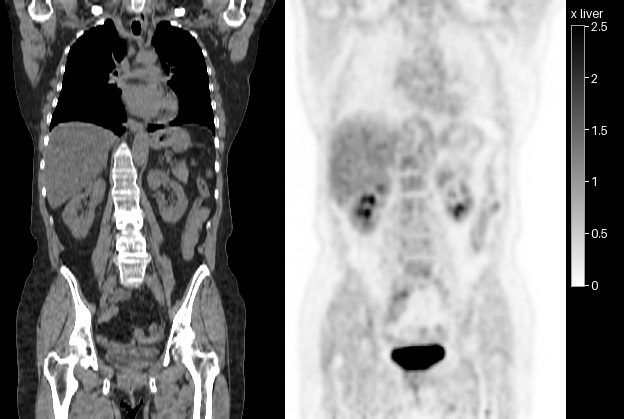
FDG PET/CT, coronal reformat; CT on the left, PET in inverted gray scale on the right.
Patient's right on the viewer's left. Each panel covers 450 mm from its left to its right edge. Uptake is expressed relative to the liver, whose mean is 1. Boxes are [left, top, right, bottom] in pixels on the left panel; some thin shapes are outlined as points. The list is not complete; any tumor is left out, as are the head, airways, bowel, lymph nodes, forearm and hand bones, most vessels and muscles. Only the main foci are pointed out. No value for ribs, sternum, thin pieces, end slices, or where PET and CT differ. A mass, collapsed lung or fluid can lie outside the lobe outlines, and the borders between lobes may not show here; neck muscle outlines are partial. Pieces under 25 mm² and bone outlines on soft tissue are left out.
The plane lies in the middle of the trunk.
On this slice:
Left adrenal gland: [158, 156, 160, 162]
Right adrenal gland: [100, 159, 106, 174]
Urinary bladder: [106, 347, 157, 365]; peak above 2.5 times the liver's mean, the top of the scale
Left kidney: [147, 169, 188, 221]; mean uptake 1.2 times the liver's
Right kidney: [62, 178, 105, 237]; mean uptake 1.2 times the liver's
Liver: [44, 122, 113, 208]; mean uptake on this slice 1.0 times the whole liver's mean
Left lower lobe: [174, 97, 214, 133] and [148, 125, 161, 130]; mean uptake 0.2 times the liver's
Right lower lobe: [51, 81, 125, 127]; mean uptake 0.3 times the liver's
Right middle lobe: [73, 78, 117, 96]
Left upper lobe: [152, 22, 208, 108]; mean uptake 0.2 times the liver's
Right upper lobe: [63, 19, 126, 80]; mean uptake 0.2 times the liver's
Pancreas: [171, 163, 188, 183]; mean uptake 0.6 times the liver's
Spleen: [205, 169, 213, 177]
Stomach: [150, 128, 190, 149]; mean uptake 0.6 times the liver's
Myocardium: [156, 94, 177, 121]
Left atrium: [123, 84, 161, 118]; mean uptake 0.7 times the liver's
Left ventricle: [158, 100, 165, 112]
Aorta: [132, 128, 149, 165] and [137, 50, 157, 62]; mean uptake 0.8 times the liver's
Left iliac vein: [145, 272, 163, 305]; mean uptake 0.7 times the liver's
Right iliac vein: [100, 275, 115, 305]
Portal and splenic vein: [167, 156, 169, 162]
Pulmonary artery: [122, 66, 158, 77]; mean uptake 0.8 times the liver's
Left gluteus medius: [201, 278, 223, 346]; mean uptake 0.5 times the liver's
Right gluteus medius: [40, 275, 66, 355]; mean uptake 0.6 times the liver's
Left gluteus minimus: [191, 297, 209, 349]; mean uptake 0.5 times the liver's
Right gluteus minimus: outline 68,300 72,300 74,306 74,324 65,346 59,349 58,352 53,352 65,327; mean uptake 0.6 times the liver's
Left psoas: outline 142,194 144,194 145,199 147,203 147,205 149,206 149,208 151,209 151,212 152,213 152,215 154,216 155,221 157,225 157,230 158,231 158,234 160,238 160,246 161,247 161,249 163,250 163,255 165,256 165,259 166,260 166,262 168,263 168,265 169,266 169,271 171,272 171,290 169,294 169,299 168,300 169,305 170,306 173,306 174,305 174,303 176,303 177,302 177,300 180,300 181,299 181,297 183,296 183,291 185,291 186,290 187,285 190,285 189,290 187,294 187,296 186,296 185,297 185,299 183,300 182,305 180,306 180,309 178,310 178,312 176,312 175,313 175,315 170,315 170,313 169,312 169,303 167,302 166,297 164,293 164,288 162,287 162,285 161,284 161,278 160,277 160,275 158,274 158,269 156,265 156,256 154,252 153,247 152,246 152,238 150,234 150,228 149,227 149,225 147,224 147,213 146,212 146,209 145,208 145,206 144,205 142,205; mean uptake 0.4 times the liver's
Right psoas: [95, 197, 111, 284]; mean uptake 0.4 times the liver's
Right iliopsoas: [79, 288, 91, 312]
Left ilium and acetabulum: outline 200,266 206,266 208,274 205,274 200,281 193,297 189,322 189,327 193,331 192,340 180,340 177,346 173,347 172,352 168,353 168,362 167,365 164,365 167,344 175,316 178,315 181,306 185,302 194,275; mean uptake 0.5 times the liver's
Left inferior pubic (ischiopubic) ramus: [148, 378, 155, 393]
Right ilium and acetabulum: outline 62,266 65,266 74,278 78,296 88,310 90,316 89,334 97,368 92,368 91,365 87,365 85,368 84,365 81,365 81,360 84,359 83,350 79,349 78,346 71,346 70,338 76,324 76,306 67,278 62,274; mean uptake 0.7 times the liver's
Right inferior pubic (ischiopubic) ramus: [103, 378, 109, 393]
Left clavicle: [175, 9, 183, 15]
Right clavicle: [92, 6, 101, 15]
Left femur: [172, 338, 218, 418]; mean uptake 0.4 times the liver's
Right femur: [44, 344, 86, 418]; mean uptake 0.5 times the liver's
Left humerus: [224, 0, 245, 27]; mean uptake 0.3 times the liver's
Right humerus: [29, 0, 52, 21]; mean uptake 0.3 times the liver's
Vertebrae (parts of 8 levels): [131, 0, 144, 12] and [117, 144, 129, 152] and [113, 156, 135, 171] and [112, 175, 138, 193] and [114, 197, 141, 215] and [116, 216, 142, 234] and [116, 235, 146, 259] and [117, 260, 147, 284]; mean uptake 0.9 times the liver's
Right ribs: [96, 19, 102, 27] and [77, 31, 82, 37] and [65, 47, 69, 52] and [61, 66, 64, 74] and [57, 84, 61, 90] and [53, 100, 56, 105] and [47, 116, 50, 124] and [44, 134, 47, 143] and [40, 159, 43, 168] and [43, 188, 44, 196] and [50, 219, 52, 224]
Left ribs: [171, 22, 179, 27] and [191, 31, 196, 37] and [202, 50, 205, 55] and [207, 69, 210, 74] and [209, 84, 212, 90] and [211, 100, 215, 108] and [214, 119, 218, 127] and [215, 138, 218, 146] and [215, 163, 218, 171] and [215, 191, 218, 199] and [208, 222, 210, 227]
On PET there is increased uptake at [171, 206, 177, 215], in or next to the left kidney (peak uptake 2.3 times the liver's mean). On PET there is increased uptake at [75, 209, 84, 218] and [79, 197, 89, 202], in or next to the right kidney (highest among them: peak above 2.5 times the liver's mean, the top of the scale).